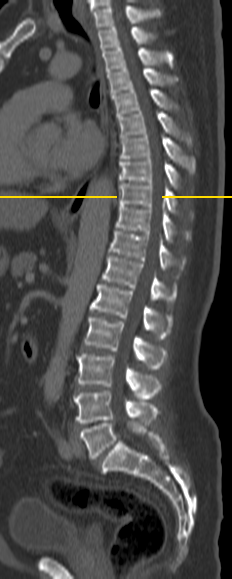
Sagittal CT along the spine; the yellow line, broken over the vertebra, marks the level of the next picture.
Level: T9.
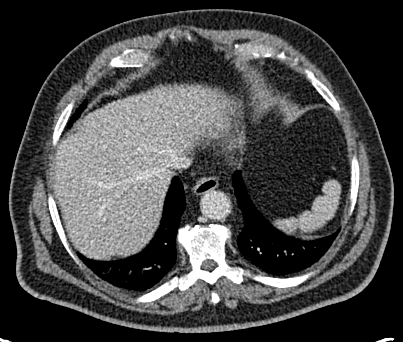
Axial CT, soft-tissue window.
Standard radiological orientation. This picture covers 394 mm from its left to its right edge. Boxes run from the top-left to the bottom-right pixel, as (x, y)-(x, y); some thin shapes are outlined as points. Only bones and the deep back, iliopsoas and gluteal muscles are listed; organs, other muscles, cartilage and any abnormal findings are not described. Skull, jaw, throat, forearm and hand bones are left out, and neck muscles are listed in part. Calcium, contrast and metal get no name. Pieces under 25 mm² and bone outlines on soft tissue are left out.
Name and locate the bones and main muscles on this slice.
[{"structure": "part of T8", "location": "(213, 293)-(218, 302)"}, {"structure": "T9 vertebra", "location": "(179, 224)-(241, 290)"}, {"structure": "left 7th rib", "location": "(310, 74)-(339, 110)"}, {"structure": "left 8th rib", "location": "(350, 160)-(358, 214)"}, {"structure": "left 9th rib", "location": "(253, 275)-(306, 287)"}, {"structure": "right 7th rib", "location": "(53, 104)-(70, 145)"}, {"structure": "right 8th rib", "location": "(50, 198)-(76, 260)"}, {"structure": "right 9th rib", "location": "(140, 277)-(177, 300)"}, {"structure": "left deep back muscles", "location": "(217, 280)-(261, 300)"}, {"structure": "right deep back muscles", "location": "(163, 283)-(207, 308)"}]